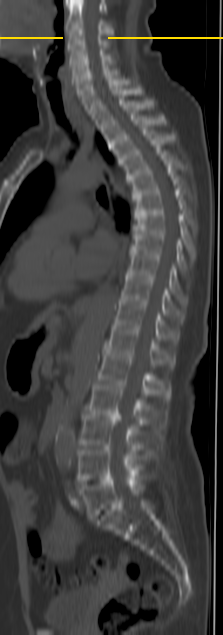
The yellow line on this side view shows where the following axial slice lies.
Level: C3.
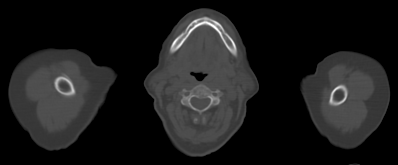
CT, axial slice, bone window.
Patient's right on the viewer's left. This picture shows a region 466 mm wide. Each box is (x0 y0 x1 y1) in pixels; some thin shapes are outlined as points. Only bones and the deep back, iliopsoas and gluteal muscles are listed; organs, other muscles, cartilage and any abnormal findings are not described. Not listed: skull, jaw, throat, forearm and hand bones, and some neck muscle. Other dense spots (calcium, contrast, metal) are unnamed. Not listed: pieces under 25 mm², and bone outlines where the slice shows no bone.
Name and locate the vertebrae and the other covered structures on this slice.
Structures:
- C3 vertebra: (179 85 222 112)
- Left humerus: (329 84 348 105)
- Right humerus: (53 76 74 96)